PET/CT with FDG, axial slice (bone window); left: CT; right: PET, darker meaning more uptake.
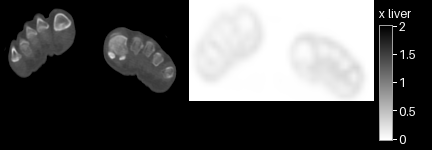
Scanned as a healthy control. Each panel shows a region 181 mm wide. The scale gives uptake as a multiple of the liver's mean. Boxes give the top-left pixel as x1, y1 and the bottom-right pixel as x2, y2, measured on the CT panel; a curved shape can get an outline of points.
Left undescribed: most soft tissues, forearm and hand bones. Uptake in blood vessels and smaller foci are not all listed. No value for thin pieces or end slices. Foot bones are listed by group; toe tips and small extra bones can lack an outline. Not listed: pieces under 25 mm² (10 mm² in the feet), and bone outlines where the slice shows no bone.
The slice passes through the ankles or feet.
[{"structure": "left metatarsal bones", "location": "x1=108 y1=32 x2=162 y2=65 and x1=163 y1=65 x2=171 y2=78", "uptake": "mean uptake 0.1 times the liver's"}, {"structure": "right metatarsal and toe bones", "location": "x1=20 y1=17 x2=47 y2=54 and x1=54 y1=12 x2=70 y2=34 and x1=12 y1=47 x2=20 y2=61"}]